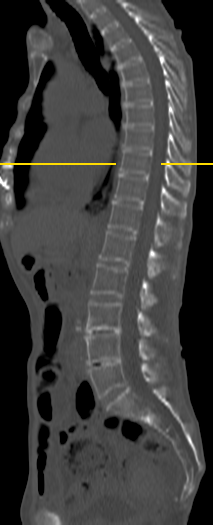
The yellow line on this side view shows where the following axial slice lies.
The slice is at T10.
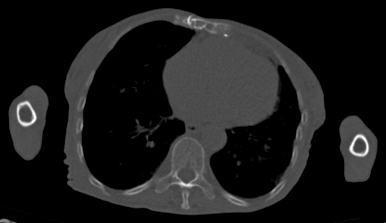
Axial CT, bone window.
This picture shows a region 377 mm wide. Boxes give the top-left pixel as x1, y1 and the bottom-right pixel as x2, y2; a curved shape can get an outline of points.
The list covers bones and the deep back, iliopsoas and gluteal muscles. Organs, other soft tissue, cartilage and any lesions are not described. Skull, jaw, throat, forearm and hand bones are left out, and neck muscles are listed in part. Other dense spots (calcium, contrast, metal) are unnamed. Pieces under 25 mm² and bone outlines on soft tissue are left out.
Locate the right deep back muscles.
At x1=142 y1=189 x2=181 y2=206.
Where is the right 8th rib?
At x1=77 y1=143 x2=82 y2=162.
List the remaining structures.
Left deep back muscles: x1=189 y1=190 x2=225 y2=209
Right 6th rib: x1=77 y1=98 x2=84 y2=109
Right 4th rib: x1=110 y1=29 x2=128 y2=46
Left 5th rib: x1=297 y1=93 x2=302 y2=106
Sternum: x1=192 y1=22 x2=212 y2=30
Left 9th rib: x1=268 y1=181 x2=284 y2=199
Right 7th rib: x1=77 y1=118 x2=82 y2=132
Right humerus: x1=16 y1=100 x2=36 y2=126
Right 5th rib: x1=86 y1=73 x2=93 y2=85
Left 4th rib: x1=277 y1=55 x2=289 y2=72
Left humerus: x1=349 y1=133 x2=368 y2=157
Left 8th rib: x1=291 y1=147 x2=296 y2=165
T10 vertebra: x1=156 y1=137 x2=213 y2=199
Left 6th rib: x1=302 y1=112 x2=307 y2=123
Part of T9: x1=182 y1=190 x2=188 y2=208
Right 10th rib: x1=125 y1=177 x2=160 y2=194
Left 7th rib: x1=296 y1=126 x2=301 y2=139
Left 10th rib: x1=221 y1=191 x2=245 y2=205
Right 9th rib: x1=89 y1=177 x2=108 y2=194